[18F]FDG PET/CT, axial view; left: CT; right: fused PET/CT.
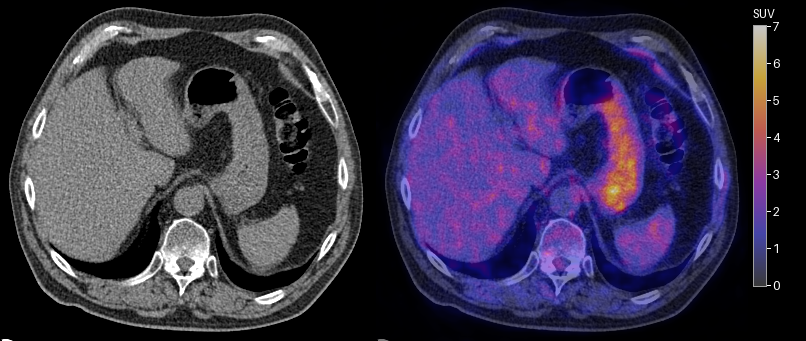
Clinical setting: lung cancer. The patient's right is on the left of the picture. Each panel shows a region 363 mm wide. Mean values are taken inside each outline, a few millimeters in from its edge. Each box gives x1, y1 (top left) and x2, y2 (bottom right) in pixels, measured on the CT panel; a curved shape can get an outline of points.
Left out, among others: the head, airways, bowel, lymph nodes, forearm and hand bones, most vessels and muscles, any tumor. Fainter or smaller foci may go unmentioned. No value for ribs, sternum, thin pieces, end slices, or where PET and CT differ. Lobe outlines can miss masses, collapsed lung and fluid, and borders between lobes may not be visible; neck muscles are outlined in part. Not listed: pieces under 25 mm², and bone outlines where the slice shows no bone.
Lower chest and upper abdomen.
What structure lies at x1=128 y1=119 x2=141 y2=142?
Portal and splenic vein.
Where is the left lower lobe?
Outline 217,237 227,261 257,279 271,279 308,265 298,278 287,284 262,290 242,287 223,267.
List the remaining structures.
Stomach: x1=180 y1=66 x2=268 y2=213; SUVmean 2.9; in or next to it: peak SUV 6.7 in this picture
Right ribs: x1=34 y1=108 x2=45 y2=136 and x1=25 y1=177 x2=33 y2=207 and x1=51 y1=249 x2=74 y2=276 and outline 157,252 160,253 163,262 154,273 136,284 123,284 122,282 145,271 151,265
Inferior vena cava: x1=149 y1=172 x2=162 y2=182
Spleen: x1=237 y1=205 x2=299 y2=272; SUVmean 2.2, similar to the liver
Left ribs: outline 311,72 315,74 316,81 323,86 323,94 327,94 335,103 336,119 329,119 322,111 322,106 315,95 315,85 309,74 and x1=339 y1=157 x2=347 y2=187 and x1=319 y1=232 x2=335 y2=259 and x1=207 y1=257 x2=215 y2=274 and x1=256 y1=289 x2=284 y2=302
Left deep back muscles: x1=186 y1=282 x2=247 y2=313; SUVmean 0.9
Aorta: x1=174 y1=186 x2=204 y2=216; SUVmean 1.5, below the liver
Right deep back muscles: x1=106 y1=282 x2=175 y2=307; SUVmean 1.2
Right lower lobe: outline 154,214 158,239 150,259 139,272 102,278 75,267 75,262 107,265 123,257 128,262 145,242
Liver: x1=34 y1=57 x2=190 y2=261; SUVmean 2.0
Vertebrae (parts of two levels): x1=161 y1=219 x2=208 y2=272 and x1=170 y1=273 x2=202 y2=293; SUVmean 2.1